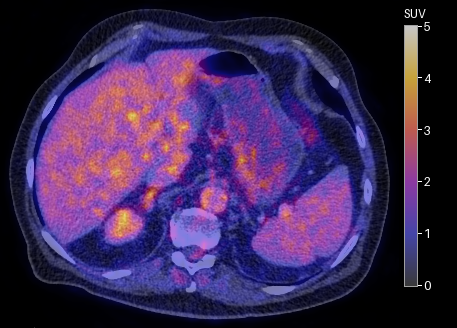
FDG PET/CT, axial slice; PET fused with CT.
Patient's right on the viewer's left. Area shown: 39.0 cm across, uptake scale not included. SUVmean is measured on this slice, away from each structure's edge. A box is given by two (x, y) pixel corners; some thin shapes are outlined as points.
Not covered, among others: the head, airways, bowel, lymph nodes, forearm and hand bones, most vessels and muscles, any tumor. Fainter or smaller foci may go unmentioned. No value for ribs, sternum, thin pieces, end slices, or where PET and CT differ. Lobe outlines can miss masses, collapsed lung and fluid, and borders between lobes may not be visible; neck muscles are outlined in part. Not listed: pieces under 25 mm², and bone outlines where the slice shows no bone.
Lower chest and upper abdomen.
| Structure | Location | Uptake |
|---|---|---|
| left adrenal gland | (242, 206)-(252, 225) | - |
| right adrenal gland | (142, 190)-(155, 211) | - |
| right kidney | (105, 209)-(141, 243) | SUVmean about 3.1, above the liver |
| liver | (37, 47)-(216, 242) | SUVmean about 2.3 |
| right lower lobe | (36, 97)-(61, 151) and (64, 80)-(81, 94) | - |
| right middle lobe | (77, 69)-(95, 80) | - |
| left upper lobe | outline (314, 72) (341, 98) (349, 117) (322, 100) (314, 86) | - |
| spleen | (251, 164)-(352, 266) | SUVmean about 1.9, below the liver |
| stomach | (196, 49)-(304, 206) | SUVmean about 1.5, below the liver |
| aorta | (201, 186)-(227, 213) | SUVmean about 2.3, similar to the liver |
| inferior vena cava | (145, 164)-(178, 186) | SUVmean about 1.9, below the liver |
| portal and splenic vein | (148, 120)-(161, 142) | - |
| left deep back muscles | (197, 271)-(256, 302) | SUVmean about 0.9 |
| right deep back muscles | (127, 264)-(186, 291) | SUVmean about 1.0 |
| vertebrae (parts of three levels) | (172, 223)-(217, 248) and (173, 252)-(181, 256) and (204, 255)-(213, 259) and (173, 257)-(213, 273) and (187, 283)-(195, 291) | - |
| right ribs | (42, 97)-(55, 117) and (27, 160)-(33, 186) and (42, 234)-(75, 263) and (105, 271)-(130, 277) | - |
| left ribs | (358, 127)-(364, 146) and (365, 180)-(370, 203) and (331, 237)-(357, 266) and (262, 286)-(292, 294) | - |